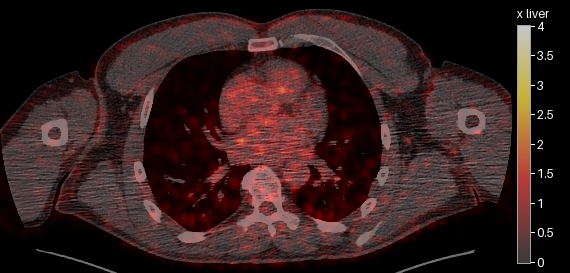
FDG PET/CT, transverse slice; PET fused with CT.
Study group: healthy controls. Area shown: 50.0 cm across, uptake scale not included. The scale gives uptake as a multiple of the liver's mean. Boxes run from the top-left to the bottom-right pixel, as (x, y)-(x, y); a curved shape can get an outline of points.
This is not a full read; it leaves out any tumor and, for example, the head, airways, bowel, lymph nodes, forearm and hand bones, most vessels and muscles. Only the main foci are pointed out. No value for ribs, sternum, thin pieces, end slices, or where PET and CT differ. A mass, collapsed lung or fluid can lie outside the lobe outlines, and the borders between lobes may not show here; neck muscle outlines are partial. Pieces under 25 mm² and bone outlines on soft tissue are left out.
The slice passes through the chest.
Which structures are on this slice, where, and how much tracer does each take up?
| Structure | Location | Uptake |
|---|---|---|
| left lower lobe | (293, 156)-(375, 221) | mean uptake 0.5 times the liver's |
| right lower lobe | (144, 147)-(249, 230) | mean uptake 0.4 times the liver's |
| right middle lobe | (146, 64)-(225, 154) | mean uptake 0.3 times the liver's |
| left upper lobe | (275, 47)-(381, 174) | mean uptake 0.2 times the liver's |
| right upper lobe | (179, 52)-(251, 77) | - |
| myocardium | (295, 88)-(330, 133) | mean uptake 0.5 times the liver's |
| left atrium | (235, 117)-(305, 159) | mean uptake 0.9 times the liver's |
| right atrium | (217, 74)-(243, 127) | mean uptake 0.8 times the liver's |
| aorta | (240, 82)-(269, 115) and (284, 159)-(309, 186) | mean uptake 0.8 times the liver's |
| junction of the right ventricular outflow tract and the main pulmonary artery | (261, 60)-(307, 99) | mean uptake 0.8 times the liver's |
| left deep back muscles | (277, 223)-(313, 246) | mean uptake 0.4 times the liver's |
| right deep back muscles | (220, 223)-(267, 249) | mean uptake 0.4 times the liver's |
| left humerus | (457, 108)-(485, 134) | mean uptake 0.3 times the liver's |
| right humerus | (41, 119)-(68, 145) | mean uptake 0.3 times the liver's |
| left scapula | (356, 231)-(372, 244) | - |
| sternum | (247, 37)-(277, 51) | - |
| vertebrae (parts of two levels) | (238, 168)-(297, 230) and (268, 225)-(274, 235) | mean uptake 0.7 times the liver's |
| right ribs | (141, 91)-(153, 127) and (135, 162)-(145, 181) and (144, 200)-(160, 221) and (178, 233)-(203, 241) | - |
| left ribs | (327, 39)-(360, 75) and (381, 125)-(390, 149) and (377, 168)-(387, 185) and (361, 199)-(374, 215) and (314, 219)-(344, 230) | - |